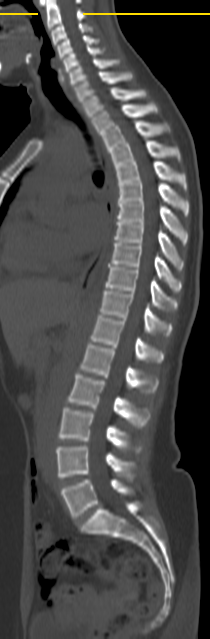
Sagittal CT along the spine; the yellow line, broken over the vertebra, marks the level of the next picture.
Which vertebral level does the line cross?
The line crosses the C2 vertebral body.
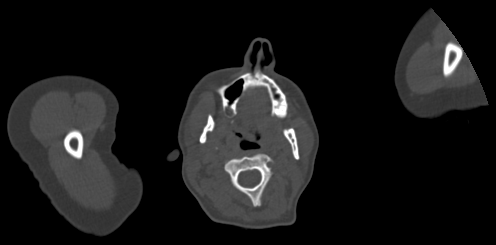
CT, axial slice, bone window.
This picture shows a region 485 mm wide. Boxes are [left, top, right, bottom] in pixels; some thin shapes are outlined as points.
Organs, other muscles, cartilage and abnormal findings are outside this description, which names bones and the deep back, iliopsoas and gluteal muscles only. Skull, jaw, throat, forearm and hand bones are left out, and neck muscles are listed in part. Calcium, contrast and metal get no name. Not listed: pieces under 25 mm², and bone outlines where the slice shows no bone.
Anatomy:
C2 vertebra: [225, 154, 270, 205]
Left humerus: [443, 41, 462, 78]
Right humerus: [64, 129, 83, 159]